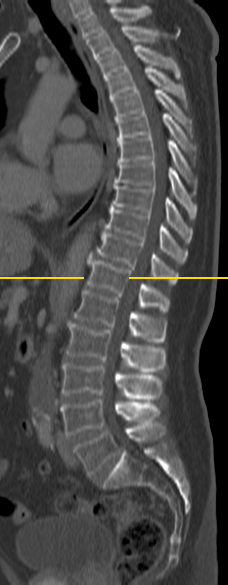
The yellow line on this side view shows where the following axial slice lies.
The slice is at T12.
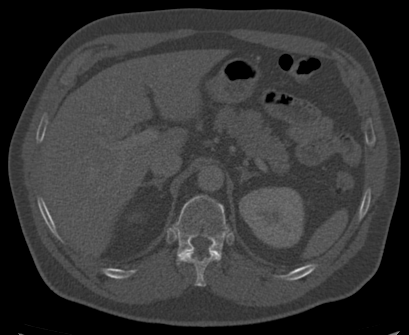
Axial CT, bone window.
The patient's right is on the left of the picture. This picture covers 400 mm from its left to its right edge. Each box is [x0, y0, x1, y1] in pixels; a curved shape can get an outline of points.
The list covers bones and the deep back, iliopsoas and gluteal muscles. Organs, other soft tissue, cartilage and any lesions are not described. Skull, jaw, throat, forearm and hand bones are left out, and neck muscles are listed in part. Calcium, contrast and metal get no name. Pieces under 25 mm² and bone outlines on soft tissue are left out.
On this slice:
- Part of T11: outline 188,253 197,261 208,259 210,254 216,257 209,260 203,269 204,286 195,283 196,265 191,261 181,259
- T12 vertebra: [175, 195, 228, 264]
- Left 9th rib: [364, 118, 374, 144]
- Left 10th rib: [360, 187, 369, 218]
- Left 11th rib: [281, 264, 317, 278]
- Left 12th rib: [227, 233, 232, 243]
- Right 9th rib: [36, 113, 48, 140]
- Right 10th rib: [38, 196, 60, 238]
- Right 11th rib: [101, 268, 134, 277]
- Right 12th rib: [168, 228, 176, 240]
- Left deep back muscles: [207, 259, 280, 301]
- Right deep back muscles: [110, 256, 192, 300]